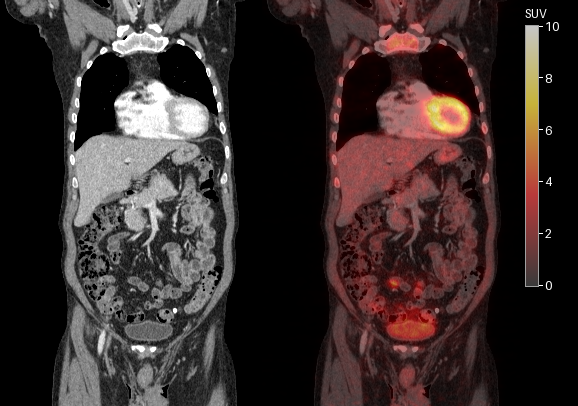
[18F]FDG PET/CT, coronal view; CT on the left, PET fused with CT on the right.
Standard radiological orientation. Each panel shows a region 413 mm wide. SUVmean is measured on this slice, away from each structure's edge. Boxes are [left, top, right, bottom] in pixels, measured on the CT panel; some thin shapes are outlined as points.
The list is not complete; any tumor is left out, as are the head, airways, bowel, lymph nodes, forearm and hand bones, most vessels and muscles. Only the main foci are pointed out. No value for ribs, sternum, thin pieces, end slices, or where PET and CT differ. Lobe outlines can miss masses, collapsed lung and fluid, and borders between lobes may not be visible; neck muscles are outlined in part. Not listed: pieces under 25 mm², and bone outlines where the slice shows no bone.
The plane lies in the front part of the trunk.
Outlined structures:
Urinary bladder: [125, 321, 170, 339]; peak SUV 5.0 in this picture
Gallbladder: [102, 191, 122, 202]; SUVmean about 0.9
Liver: [74, 134, 185, 226]; SUVmean about 1.9
Right lower lobe: [74, 130, 100, 148]
Right middle lobe: [76, 92, 118, 131]; SUVmean about 0.3
Left upper lobe: [157, 43, 216, 114]; SUVmean about 0.4
Right upper lobe: [80, 52, 126, 94]; SUVmean about 0.4
Pancreas: outline 162,173 169,179 177,193 159,199 155,197 149,199 141,207 141,215 145,219 145,223 141,229 135,230 130,227 124,217 126,202 135,194 146,189 152,176; SUVmean about 1.7
Stomach: [171, 143, 198, 163]; SUVmean about 2.5
Myocardium: [161, 95, 209, 137]; SUVmean about 6.9
Right atrium: [113, 91, 136, 133]; SUVmean about 1.4
Left ventricle: [176, 101, 203, 133]; SUVmean about 4.5
Right ventricle: [135, 86, 181, 138]; SUVmean about 2.0
Right external iliac or femoral artery: [97, 329, 105, 353]
Right external iliac or femoral vein: [106, 332, 110, 351]
Portal and splenic vein: [124, 157, 131, 161]
Pulmonary artery: [148, 80, 162, 86]
Right iliopsoas: [85, 320, 91, 334]
Left pubic bone near the pubic tubercle: [149, 347, 156, 351]
Right pubic bone near the pubic tubercle: [131, 345, 143, 350]
Left clavicle: [149, 24, 160, 33]
Right clavicle: [117, 25, 127, 36]
Sternum: [121, 31, 156, 52]
Right ribs: [100, 47, 106, 53] and [87, 61, 90, 67] and [76, 76, 80, 85] and [74, 98, 78, 106] and [72, 113, 75, 121] and [70, 132, 73, 141] and [70, 154, 73, 163] and [72, 177, 76, 186]
Left ribs: [178, 39, 183, 44] and [196, 51, 200, 57] and [206, 68, 209, 75] and [213, 86, 216, 93] and [217, 102, 220, 111] and [219, 121, 225, 133] and [225, 146, 228, 156] and [223, 172, 226, 181]
On PET there is increased uptake at [130, 323, 139, 333], [140, 318, 149, 331] and [147, 322, 169, 335], in or next to the urinary bladder (highest among them: peak SUV 5.0 in this picture).
There is a focus of increased uptake in the sternum (peak SUV 4.9 in this picture), at [127, 37, 141, 46]. Focal uptake in the sternum, at [143, 38, 152, 45]: peak SUV 4.7 in this picture.
There is also increased uptake at [128, 280, 134, 285] (peak SUV 5.2 in this picture), outside the named organs.